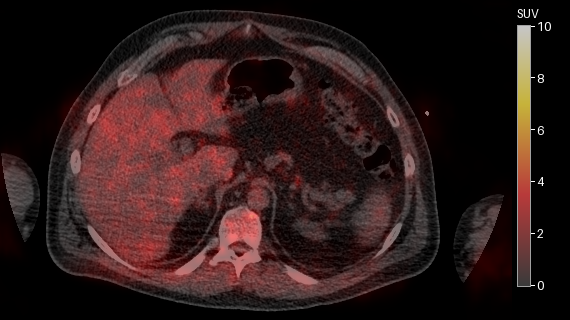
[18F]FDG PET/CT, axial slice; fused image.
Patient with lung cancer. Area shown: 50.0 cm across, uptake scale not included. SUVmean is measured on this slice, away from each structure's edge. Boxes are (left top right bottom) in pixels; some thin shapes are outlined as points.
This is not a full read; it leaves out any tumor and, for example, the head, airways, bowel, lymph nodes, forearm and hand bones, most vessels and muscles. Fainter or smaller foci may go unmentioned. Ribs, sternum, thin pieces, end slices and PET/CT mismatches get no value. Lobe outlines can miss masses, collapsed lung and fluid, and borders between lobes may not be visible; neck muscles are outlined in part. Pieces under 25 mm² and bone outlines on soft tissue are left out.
Abdomen.
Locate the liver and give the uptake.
At (77 59 237 260); SUVmean 1.9.
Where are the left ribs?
At (388 107 397 125) and (405 153 413 174) and (377 223 400 254) and (289 269 317 283).
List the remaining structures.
Stomach: (214 56 302 117); SUVmean 0.4, well below the liver
Spleen: (352 192 390 242); SUVmean 1.1, below the liver
Aorta: (246 187 268 209); SUVmean 1.5, below the liver
Left kidney: (294 218 327 240)
Right ribs: (118 72 123 81) and (87 104 99 121) and (71 150 79 172) and (87 226 130 266) and outline 213,238 216,238 216,246 206,252 204,259 195,268 182,274 175,274 178,269 197,256
Inferior vena cava: (197 170 220 188); SUVmean 1.3, below the liver
Portal and splenic vein: (172 139 193 157) and (306 189 323 200)
Pancreas: (321 184 354 209) and (272 153 283 160)
Vertebra: (211 206 260 275); SUVmean 2.6
Right adrenal gland: (195 190 208 211)
Left deep back muscles: (243 266 303 297); SUVmean 1.2
Left adrenal gland: (288 201 293 208)
Right deep back muscles: (175 264 233 291); SUVmean 1.4